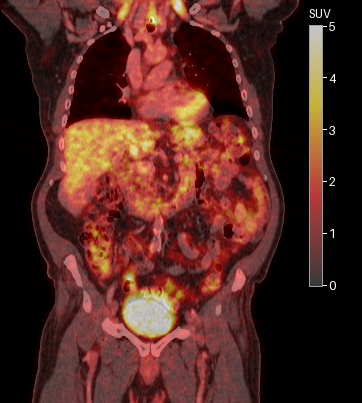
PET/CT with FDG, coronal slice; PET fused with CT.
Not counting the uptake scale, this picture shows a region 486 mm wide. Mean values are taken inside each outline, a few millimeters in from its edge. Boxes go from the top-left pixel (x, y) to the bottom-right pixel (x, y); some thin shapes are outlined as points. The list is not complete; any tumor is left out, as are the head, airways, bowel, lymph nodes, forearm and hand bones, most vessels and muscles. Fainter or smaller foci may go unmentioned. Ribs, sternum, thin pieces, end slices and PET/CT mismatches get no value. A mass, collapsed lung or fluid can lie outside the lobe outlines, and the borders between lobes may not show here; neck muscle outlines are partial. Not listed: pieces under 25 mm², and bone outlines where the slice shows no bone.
The plane lies in the middle of the trunk.
[{"structure": "bladder", "location": "(123, 300) to (171, 336)", "uptake": "peak above the display maximum of SUV 5"}, {"structure": "liver", "location": "(57, 118) to (155, 215)", "uptake": "mean SUV 2.8"}, {"structure": "lower lobe of the left lung", "location": "(245, 116) to (247, 119)"}, {"structure": "lower lobe of the right lung", "location": "(114, 111) to (130, 119)"}, {"structure": "middle lobe of the right lung", "location": "(67, 90) to (128, 125)", "uptake": "mean SUV 0.4"}, {"structure": "upper lobe of the left lung", "location": "(173, 22) to (246, 117)", "uptake": "mean SUV 0.5"}, {"structure": "upper lobe of the right lung", "location": "(73, 30) to (130, 98)", "uptake": "mean SUV 0.5"}, {"structure": "pancreas", "location": "(140, 174) to (155, 203) and (180, 150) to (196, 162)"}, {"structure": "stomach with its contents", "location": "(171, 127) to (205, 151)", "uptake": "mean SUV 3.0; within 1 cm of its outline or inside it: SUV up to 4.7 here"}, {"structure": "left lobe of the thyroid", "location": "(158, 7) to (165, 31)", "uptake": "mean SUV 1.8"}, {"structure": "right lobe of the thyroid", "location": "(134, 4) to (145, 29)", "uptake": "mean SUV 1.4"}, {"structure": "heart muscle", "location": "(176, 88) to (208, 125)", "uptake": "mean SUV 2.6"}, {"structure": "left atrium", "location": "(140, 86) to (180, 117)", "uptake": "mean SUV 1.7"}, {"structure": "left ventricle", "location": "(176, 96) to (198, 119)", "uptake": "mean SUV 3.2"}, {"structure": "aorta", "location": "(149, 216) to (163, 248) and (145, 47) to (166, 63)", "uptake": "mean SUV 1.9"}, {"structure": "left external iliac or femoral artery", "location": "(190, 307) to (195, 316)"}, {"structure": "right iliac artery", "location": "(107, 285) to (114, 303)"}, {"structure": "right common iliac artery", "location": "(149, 249) to (153, 256)"}, {"structure": "left external iliac or femoral vein", "location": "(184, 311) to (193, 321)"}, {"structure": "right iliac or femoral vein", "location": "(110, 300) to (117, 314)"}, {"structure": "IVC", "location": "(131, 122) to (147, 130)"}, {"structure": "portal or splenic vein", "location": "(129, 161) to (154, 173) and (112, 150) to (123, 164) and (173, 154) to (181, 162)", "uptake": "mean SUV 2.2"}, {"structure": "pulmonary artery", "location": "(143, 62) to (171, 87)", "uptake": "mean SUV 1.7"}, {"structure": "left iliopsoas muscle", "location": "(197, 281) to (229, 353)", "uptake": "mean SUV 0.8"}, {"structure": "right iliopsoas muscle", "location": "(82, 276) to (108, 323) and (77, 330) to (93, 350)", "uptake": "mean SUV 0.8"}, {"structure": "left pubis", "location": "outline (178, 326) (180, 328) (194, 326) (194, 329) (185, 338) (173, 336) (156, 357) (152, 355) (151, 345) (170, 334)", "uptake": "mean SUV 1.4"}, {"structure": "left iliac bone", "location": "(231, 268) to (244, 291) and (215, 304) to (221, 314)", "uptake": "mean SUV 1.6"}, {"structure": "right acetabulum and pubis", "location": "outline (106, 317) (117, 324) (120, 322) (132, 336) (147, 345) (146, 355) (140, 355) (137, 347) (127, 336) (110, 335) (104, 331) (101, 327) (101, 322)", "uptake": "mean SUV 1.1"}, {"structure": "right iliac bone", "location": "(63, 255) to (81, 286) and (82, 289) to (90, 312)", "uptake": "mean SUV 1.3"}, {"structure": "left clavicle", "location": "(190, 4) to (199, 14)"}, {"structure": "right clavicle", "location": "(96, 6) to (108, 18)", "uptake": "mean SUV 0.5"}, {"structure": "right ribs", "location": "(101, 26) to (114, 33) and (87, 39) to (93, 44) and (77, 56) to (81, 63) and (71, 71) to (75, 78) and (68, 86) to (73, 93) and (65, 99) to (69, 108) and (62, 116) to (66, 126) and (59, 139) to (62, 149) and (60, 161) to (64, 170) and (49, 180) to (51, 183)"}, {"structure": "left ribs", "location": "(190, 21) to (202, 27) and (211, 30) to (219, 36) and (225, 45) to (231, 51) and (232, 60) to (236, 66) and (236, 75) to (240, 81) and (241, 90) to (246, 100) and (246, 107) to (251, 117) and (252, 127) to (256, 136) and (255, 150) to (258, 158)"}]
Increased uptake in or close to the bladder lies at (123, 292) to (172, 335); peak above the display maximum of SUV 5.
There is a focus of increased uptake in the lower neck, left of the midline (peak above the display maximum of SUV 5), at (175, 0) to (180, 10). Focal uptake in the lower neck or upper chest, near the midline, next to the left lobe of the thyroid, at (152, 15) to (156, 23): peak above the display maximum of SUV 5. A focus of increased uptake lies in the lower neck, right of the midline, at (120, 11) to (124, 16); SUV up to 4.5 here.
There is increased uptake outside the named organs at (126, 274) to (131, 278) (peak above the display maximum of SUV 5).